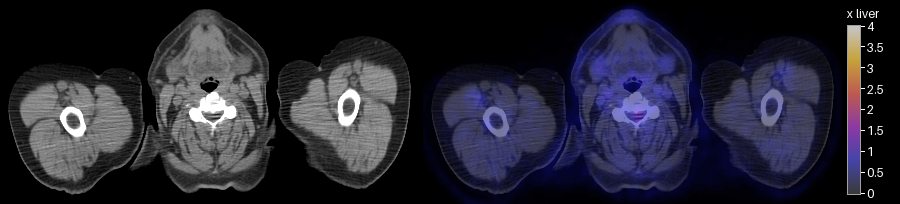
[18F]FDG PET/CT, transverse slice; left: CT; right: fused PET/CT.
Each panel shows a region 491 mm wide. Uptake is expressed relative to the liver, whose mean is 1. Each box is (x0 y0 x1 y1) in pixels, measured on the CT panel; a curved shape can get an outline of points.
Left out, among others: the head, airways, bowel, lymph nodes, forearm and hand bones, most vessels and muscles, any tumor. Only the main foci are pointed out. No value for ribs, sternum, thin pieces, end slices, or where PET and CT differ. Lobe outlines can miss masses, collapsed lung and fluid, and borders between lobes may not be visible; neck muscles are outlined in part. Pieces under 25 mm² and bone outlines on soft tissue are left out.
Middle of the neck.
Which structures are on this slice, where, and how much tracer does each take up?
Left humerus (338 90 359 125): about 0.4 x liver. Right humerus, (61 107 85 137), about 0.4 x liver. The cervical vertebrae (parts of two levels) are at (205 93 218 102) and outline 202,99 209,105 215,105 221,99 227,107 233,106 235,113 233,117 225,117 217,123 212,131 210,124 195,121 190,116 190,110 197,109.